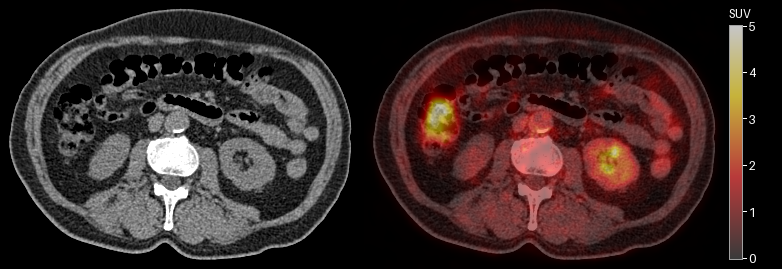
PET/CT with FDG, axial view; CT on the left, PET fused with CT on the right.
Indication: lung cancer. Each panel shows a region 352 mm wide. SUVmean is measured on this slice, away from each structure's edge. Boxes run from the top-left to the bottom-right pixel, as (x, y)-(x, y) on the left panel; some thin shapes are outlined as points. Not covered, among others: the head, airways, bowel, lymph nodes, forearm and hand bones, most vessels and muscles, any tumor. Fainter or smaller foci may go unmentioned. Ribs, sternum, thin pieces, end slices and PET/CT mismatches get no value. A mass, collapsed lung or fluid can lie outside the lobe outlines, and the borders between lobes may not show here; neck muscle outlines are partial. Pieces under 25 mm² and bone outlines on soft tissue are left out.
Abdomen.
Left kidney, (218, 138)-(274, 189), SUVmean 2.1. Right kidney at (89, 133)-(130, 178). Aorta (165, 110)-(188, 131): SUVmean 1.6. The inferior vena cava is at (148, 113)-(164, 131). Left deep back muscles (177, 198)-(242, 241): SUVmean 0.8. Right deep back muscles, (94, 192)-(162, 235), SUVmean 0.8. Left psoas, (201, 149)-(217, 188), SUVmean 1.0. The right psoas is at (126, 141)-(145, 178), SUVmean 0.8. Vertebra, (148, 138)-(197, 175) and outline (155, 184) (169, 192) (177, 189) (187, 192) (185, 197) (178, 198) (174, 204) (170, 229) (165, 228) (165, 201) (162, 195) (155, 194), SUVmean 1.3.
Increased uptake in or close to the left kidney lies at (247, 149)-(252, 154); peak SUV 4.4 in this picture.
There is also increased uptake at (66, 103)-(83, 126) (peak SUV 4.8 in this picture), outside the named organs.